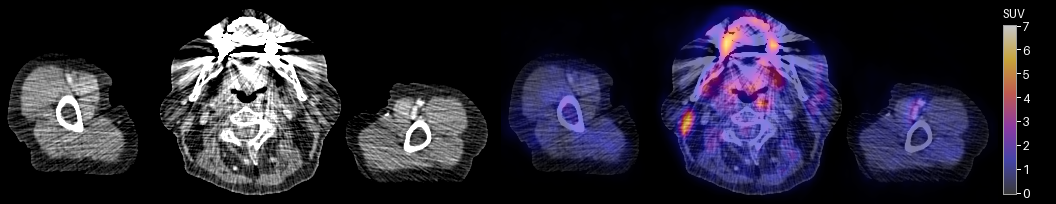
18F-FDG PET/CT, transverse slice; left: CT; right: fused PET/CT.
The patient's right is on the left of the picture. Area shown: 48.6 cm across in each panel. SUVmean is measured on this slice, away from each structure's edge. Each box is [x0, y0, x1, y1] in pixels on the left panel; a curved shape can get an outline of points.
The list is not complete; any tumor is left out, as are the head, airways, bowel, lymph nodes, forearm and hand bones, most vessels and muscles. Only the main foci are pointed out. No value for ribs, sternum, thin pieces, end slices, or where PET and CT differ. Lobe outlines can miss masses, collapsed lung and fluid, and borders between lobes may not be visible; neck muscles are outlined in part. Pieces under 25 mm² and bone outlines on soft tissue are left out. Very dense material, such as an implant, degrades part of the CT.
Level of the upper cervical spine.
Left humerus [404, 119, 430, 153]: SUVmean 0.8. Right humerus, [56, 95, 82, 132], SUVmean 1.6. Cervical vertebra, outline 243,108 262,113 263,120 268,111 276,116 276,121 271,122 273,133 256,149 256,164 249,156 248,142 257,136 262,126 257,122 240,125 231,121 232,114 and [222, 128, 241, 145] and [242, 157, 248, 165], SUVmean 1.5.
An area of increased uptake lies at the level of the upper neck, over 4 cm in front of the spine, covering [199, 14, 278, 95]; peak SUV 6.0 in this picture. A focus of increased uptake lies at the level of the upper neck, far right of the midline, at [178, 109, 193, 136]; peak SUV 5.7 in this picture. Increased uptake at the level of the upper neck, near the midline, in front of the spine covers [220, 57, 282, 110] (peak SUV 4.4 in this picture).